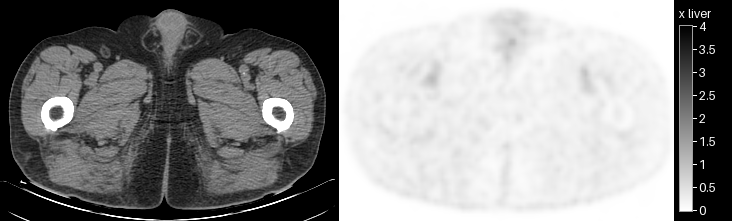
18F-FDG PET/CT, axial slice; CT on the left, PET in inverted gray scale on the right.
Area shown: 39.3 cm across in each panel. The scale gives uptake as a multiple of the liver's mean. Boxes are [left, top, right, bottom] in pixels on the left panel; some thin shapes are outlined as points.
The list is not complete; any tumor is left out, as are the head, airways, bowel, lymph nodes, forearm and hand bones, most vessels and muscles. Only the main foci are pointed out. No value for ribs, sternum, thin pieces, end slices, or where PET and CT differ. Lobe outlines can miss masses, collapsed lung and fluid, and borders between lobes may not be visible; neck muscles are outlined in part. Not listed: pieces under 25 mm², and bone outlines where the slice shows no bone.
Level of the upper thighs, below the pelvic bones.
The left gluteus maximus is at [211, 144, 278, 190], mean uptake 0.3 times the liver's. Right gluteus maximus [46, 142, 119, 190]: mean uptake 0.3 times the liver's. The left femur is at [262, 97, 293, 131], mean uptake 0.2 times the liver's. Right femur [41, 96, 73, 130]: mean uptake 0.2 times the liver's.